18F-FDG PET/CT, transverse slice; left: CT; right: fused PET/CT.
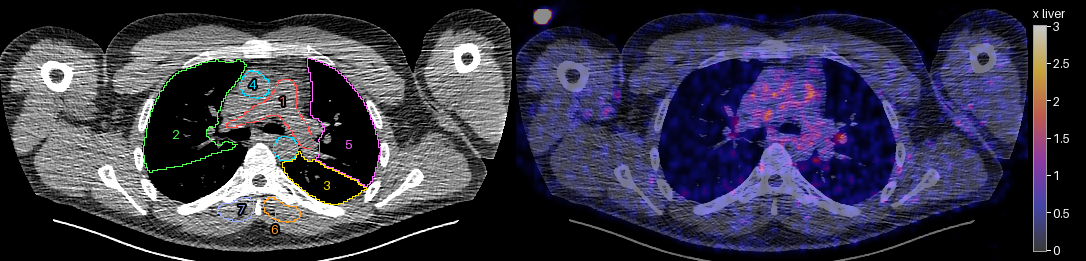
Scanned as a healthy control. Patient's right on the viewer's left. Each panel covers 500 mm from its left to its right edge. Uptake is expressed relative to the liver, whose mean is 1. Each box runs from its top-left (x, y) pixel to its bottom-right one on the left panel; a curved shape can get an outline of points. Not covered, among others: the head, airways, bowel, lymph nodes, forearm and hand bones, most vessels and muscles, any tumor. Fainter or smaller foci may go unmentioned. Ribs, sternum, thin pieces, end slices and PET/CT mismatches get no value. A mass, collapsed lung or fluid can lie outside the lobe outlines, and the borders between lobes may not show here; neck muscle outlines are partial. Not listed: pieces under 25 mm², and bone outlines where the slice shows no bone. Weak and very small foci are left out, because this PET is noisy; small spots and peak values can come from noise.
Chest.
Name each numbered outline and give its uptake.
1: pulmonary artery, about 0.9 x liver
2: upper lobe of the right lung, about 0.3 x liver
3: lower lobe of the left lung, about 0.5 x liver
4: aorta, about 0.9 x liver
5: upper lobe of the left lung, about 0.3 x liver
6: left paraspinal muscles, about 0.3 x liver
7: right paraspinal muscles, about 0.2 x liver
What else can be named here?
Lower lobe of the right lung: (149, 144) to (246, 203); about 0.4 x liver
Left humerus: (453, 43) to (480, 73); about 0.2 x liver
Right humerus: (41, 61) to (72, 91); about 0.2 x liver
Left scapula: outline (415, 168) (422, 173) (422, 179) (417, 185) (407, 188) (382, 205) (376, 205) (395, 191); about 0.3 x liver
Right scapula: outline (105, 165) (111, 166) (117, 182) (144, 213) (139, 211) (119, 190) (103, 182) (98, 170); about 0.2 x liver
Sternum: (238, 40) to (277, 57)
Vertebrae (parts of two levels): (255, 143) to (267, 148) and outline (252, 148) (257, 156) (265, 156) (268, 151) (273, 156) (274, 181) (287, 189) (293, 202) (288, 204) (274, 193) (259, 190) (224, 201) (229, 189) (244, 181) (244, 159) and (255, 200) to (260, 215); about 0.4 x liver
Right ribs: (184, 57) to (202, 65) and (138, 99) to (153, 130) and (134, 148) to (142, 168) and outline (241, 167) (243, 175) (221, 199) (197, 212) (187, 215) (178, 212) (178, 206) (187, 205) (223, 187) and (141, 179) to (154, 199)
Left ribs: (314, 54) to (331, 64) and (366, 100) to (380, 127) and (380, 143) to (388, 165) and outline (278, 168) (308, 196) (324, 205) (337, 206) (342, 213) (326, 215) (299, 203) (292, 191) (279, 181) (276, 176) and (366, 182) to (379, 201)
There is a focus of increased uptake beside the right arm, where the CT shows air (peak above the display maximum of 3 x liver), at (17, 9) to (35, 24). Uptake in or beside an arm can be tracer in a vein, in tubing or on the skin.